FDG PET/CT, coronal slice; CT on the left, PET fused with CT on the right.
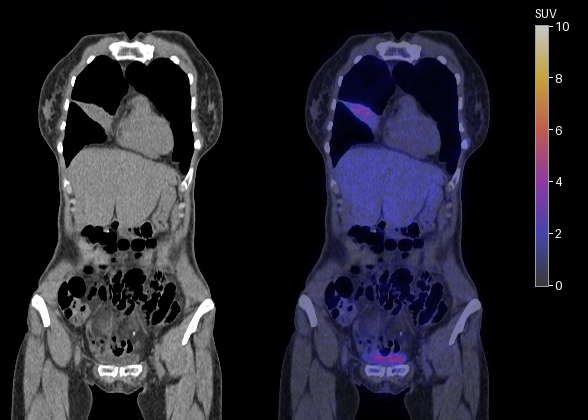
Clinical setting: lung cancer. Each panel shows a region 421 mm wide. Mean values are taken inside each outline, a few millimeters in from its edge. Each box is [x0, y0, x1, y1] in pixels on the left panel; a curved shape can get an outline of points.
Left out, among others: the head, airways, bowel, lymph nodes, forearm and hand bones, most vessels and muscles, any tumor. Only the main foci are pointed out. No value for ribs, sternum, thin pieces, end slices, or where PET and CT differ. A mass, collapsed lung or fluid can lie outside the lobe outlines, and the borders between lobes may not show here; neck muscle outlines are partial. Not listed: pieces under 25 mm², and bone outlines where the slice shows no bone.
The plane lies in the front part of the trunk.
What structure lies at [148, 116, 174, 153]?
Myocardium.
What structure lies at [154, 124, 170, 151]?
Left ventricle, SUVmean 1.1.
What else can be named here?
Left gluteus minimus: [193, 319, 206, 344]; SUVmean 0.7
Stomach: outline 167,187 172,187 174,200 168,210 166,226 158,228 149,237 124,237 120,235 118,231 120,223 133,225 143,219 153,220 151,217 158,205 160,193; SUVmean 0.9
Right middle lobe: [80, 99, 117, 113]
Right iliopsoas: [49, 319, 72, 366]; SUVmean 0.6
Right upper lobe: [71, 56, 127, 102] and [70, 103, 74, 106]; SUVmean 0.7
Right ribs: [110, 45, 112, 51] and [87, 56, 93, 63] and [71, 77, 74, 85] and [64, 99, 68, 110] and [60, 122, 64, 128] and [57, 142, 61, 151] and [64, 180, 68, 185]
Left pubic bone: [120, 364, 141, 376]; SUVmean 1.5
Urinary bladder: [103, 356, 137, 365]; peak SUV 3.8 in this picture
Left ilium: outline 206,298 210,298 213,306 200,315 194,331 189,334 186,342 182,344 182,339 188,326 193,320 198,307; SUVmean 0.9
Left iliopsoas: [160, 311, 195, 376]; SUVmean 0.8
Left external iliac or femoral artery: [155, 343, 159, 355]
Left external iliac or femoral vein: [153, 351, 159, 374]
Right ventricle: [118, 96, 157, 156]; SUVmean 1.1
Left upper lobe: [126, 58, 192, 158]; SUVmean 0.4
Left ribs: [146, 45, 152, 57] and [171, 56, 178, 63] and [188, 75, 192, 83] and [192, 97, 194, 108] and [192, 124, 195, 130] and [195, 139, 199, 147] and [182, 169, 192, 186]
Right gluteus minimus: [36, 317, 39, 327]
Left gluteus medius: [203, 330, 208, 342]
Sternum: [113, 41, 145, 61]
Right lower lobe: [63, 105, 105, 164]; SUVmean 0.4
Right pubic bone near the pubic tubercle: [98, 364, 117, 376]; SUVmean 1.5
Right ilium: [31, 294, 49, 325]; SUVmean 0.9
Liver: [69, 148, 175, 226]; SUVmean 1.7
Right external iliac or femoral artery: [74, 345, 79, 365]
Left lower lobe: [179, 144, 192, 171]
Left femoral artery: [160, 364, 164, 374]
There is a focus of increased uptake in the chest, right of the midline, next to the right middle lobe and the right lower lobe (peak SUV 3.6 in this picture), at [85, 105, 104, 121].